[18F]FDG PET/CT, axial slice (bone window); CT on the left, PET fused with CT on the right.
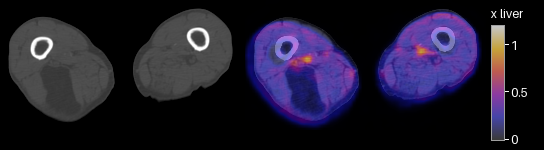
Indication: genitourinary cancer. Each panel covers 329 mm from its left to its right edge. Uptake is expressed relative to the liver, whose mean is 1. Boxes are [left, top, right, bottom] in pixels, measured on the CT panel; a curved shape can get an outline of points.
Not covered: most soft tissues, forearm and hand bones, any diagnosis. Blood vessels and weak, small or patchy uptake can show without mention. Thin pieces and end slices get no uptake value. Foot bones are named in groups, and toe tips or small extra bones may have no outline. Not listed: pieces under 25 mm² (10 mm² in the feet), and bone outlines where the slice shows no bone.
Thighs.
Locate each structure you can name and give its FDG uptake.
Left femur [186, 27, 209, 51]: mean uptake 0.2 times the liver's. The right femur is at [30, 36, 53, 60], mean uptake 0.2 times the liver's.